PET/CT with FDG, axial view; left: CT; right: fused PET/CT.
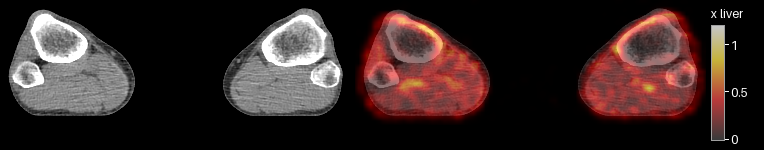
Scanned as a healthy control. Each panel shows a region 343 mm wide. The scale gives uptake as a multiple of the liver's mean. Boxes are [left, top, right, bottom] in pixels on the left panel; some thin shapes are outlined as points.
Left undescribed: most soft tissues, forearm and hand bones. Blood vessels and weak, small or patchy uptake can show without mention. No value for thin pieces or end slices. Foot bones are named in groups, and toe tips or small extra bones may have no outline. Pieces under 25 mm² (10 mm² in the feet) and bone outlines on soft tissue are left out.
The slice passes through the lower legs.
Structures:
- Left fibula: [310, 62, 339, 87]; about 0.3 x liver
- Right fibula: [13, 63, 43, 87]; about 0.2 x liver
- Left tibia: [261, 15, 326, 67]; about 0.1 x liver
- Right tibia: [31, 14, 87, 63]; about 0.2 x liver